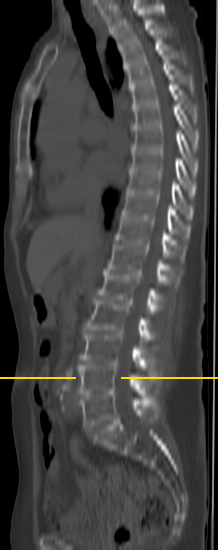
The yellow line on this side view shows where the following axial slice lies.
The line crosses the L4 vertebral body.
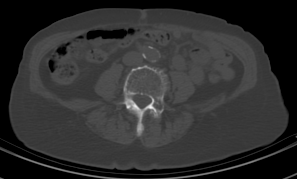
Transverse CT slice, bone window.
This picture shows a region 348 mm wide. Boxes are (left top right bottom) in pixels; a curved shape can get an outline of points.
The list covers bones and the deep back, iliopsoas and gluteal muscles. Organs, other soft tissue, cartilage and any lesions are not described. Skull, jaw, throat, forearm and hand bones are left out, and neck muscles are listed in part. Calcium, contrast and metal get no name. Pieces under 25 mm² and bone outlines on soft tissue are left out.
On this slice:
- L4 vertebra: (116 65 164 135)
- Left deep back muscles: (146 114 190 146)
- Right deep back muscles: (87 109 134 142)
- Left psoas: (171 72 192 100)
- Right psoas: (97 64 120 98)